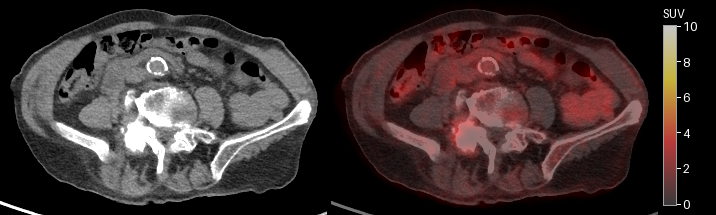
18F-FDG PET/CT, axial view; left: CT; right: fused PET/CT.
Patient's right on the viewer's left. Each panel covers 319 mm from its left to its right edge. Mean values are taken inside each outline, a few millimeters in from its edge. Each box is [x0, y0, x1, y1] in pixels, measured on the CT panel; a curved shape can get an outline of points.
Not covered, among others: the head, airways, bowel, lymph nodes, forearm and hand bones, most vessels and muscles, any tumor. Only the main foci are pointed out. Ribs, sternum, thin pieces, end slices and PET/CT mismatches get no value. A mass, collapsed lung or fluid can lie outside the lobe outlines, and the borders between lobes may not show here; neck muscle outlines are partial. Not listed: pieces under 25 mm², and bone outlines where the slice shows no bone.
Lower abdomen, at the iliac crests.
Aorta [146, 57, 167, 74]: SUVmean 2.1. Inferior vena cava [125, 68, 145, 82]: SUVmean 1.8. Left deep back muscles [169, 158, 207, 191]: SUVmean 0.9. Right deep back muscles, [102, 149, 155, 193], SUVmean 0.8. Left gluteus medius, outline 280,133 285,134 266,150 251,158 234,161 248,146, SUVmean 0.5. Left psoas, [196, 89, 222, 124], SUVmean 0.5. Right psoas, [80, 94, 119, 127], SUVmean 0.7. Left ilium, outline 303,100 310,104 305,122 245,145 230,159 219,179 213,178 211,164 225,142 280,122, SUVmean 1.2. The right ilium is at outline 55,123 100,140 106,146 108,155 102,160 92,149 61,134 54,126, SUVmean 1.4. The vertebrae (parts of two levels) are at [135, 88, 178, 125] and [125, 122, 143, 148] and [175, 125, 213, 149] and [134, 128, 150, 148] and outline 151,130 158,144 164,149 162,168 159,172 157,171 158,155 146,142 141,149 139,146 141,137 and [171, 140, 188, 151], SUVmean 1.4.